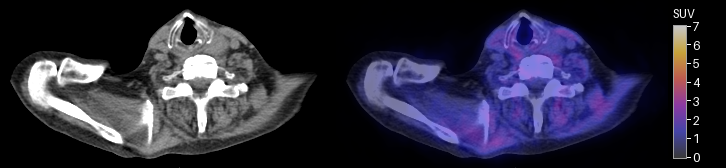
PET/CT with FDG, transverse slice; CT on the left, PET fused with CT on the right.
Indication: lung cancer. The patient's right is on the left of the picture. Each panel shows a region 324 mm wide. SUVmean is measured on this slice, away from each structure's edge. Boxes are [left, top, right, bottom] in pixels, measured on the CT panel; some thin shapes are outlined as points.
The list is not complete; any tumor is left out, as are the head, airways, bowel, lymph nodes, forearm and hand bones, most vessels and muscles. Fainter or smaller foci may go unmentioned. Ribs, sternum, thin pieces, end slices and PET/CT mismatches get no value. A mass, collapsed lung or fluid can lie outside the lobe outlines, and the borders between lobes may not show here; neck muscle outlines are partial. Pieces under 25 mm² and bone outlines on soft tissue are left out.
The slice passes through the thoracic inlet.
The left paraspinal muscles are at [209, 98, 236, 131], mean SUV 1.8. Right paraspinal muscles, [166, 98, 193, 131], mean SUV 1.5. Right clavicle, [58, 60, 104, 84], mean SUV 0.8. Right scapula outline 39,60 47,60 57,69 59,83 49,88 55,96 120,133 122,142 105,137 83,120 36,101 29,88 29,78 and [139, 105, 151, 126]: mean SUV 0.8. Vertebrae (parts of three levels) [186, 55, 214, 64] and [163, 63, 217, 81] and [225, 72, 234, 77] and outline 218,80 226,86 236,86 237,96 212,94 204,105 205,125 204,131 200,133 195,100 205,100 215,90 212,83 and [163, 85, 191, 99] and [209, 86, 214, 93]: mean SUV 1.7. Left rib: [236, 84, 246, 90].